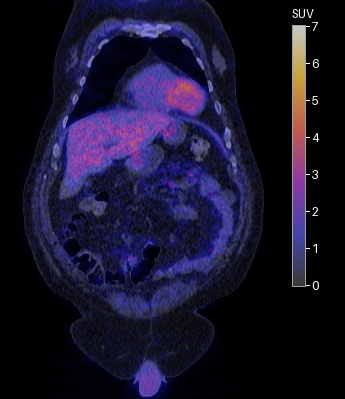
[18F]FDG PET/CT, coronal view; PET fused with CT.
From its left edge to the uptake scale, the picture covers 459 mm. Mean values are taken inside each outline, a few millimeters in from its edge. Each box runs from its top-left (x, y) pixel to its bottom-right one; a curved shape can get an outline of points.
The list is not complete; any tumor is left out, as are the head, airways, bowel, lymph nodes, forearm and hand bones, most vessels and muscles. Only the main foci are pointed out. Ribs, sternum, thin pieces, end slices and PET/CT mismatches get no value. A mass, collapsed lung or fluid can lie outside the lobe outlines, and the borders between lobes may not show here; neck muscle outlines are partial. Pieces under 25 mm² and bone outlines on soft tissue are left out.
The plane lies in the front part of the trunk.
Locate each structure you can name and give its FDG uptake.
Gallbladder at (84, 180) to (90, 184). Liver (59, 111) to (174, 198): mean SUV 2.2. Middle lobe of the right lung outline (133, 60) (137, 61) (126, 66) (113, 84) (111, 98) (107, 102) (92, 113) (79, 117) (67, 125) (68, 118) (76, 108) (77, 101) (84, 89) (84, 84) (91, 69) (120, 64) (121, 62) (132, 62): mean SUV 0.3. Upper lobe of the left lung, (151, 39) to (206, 87), mean SUV 0.3. Upper lobe of the right lung (91, 37) to (148, 68): mean SUV 0.2. Stomach with its contents, (126, 144) to (163, 173) and (162, 120) to (186, 143), mean SUV 1.5. Heart muscle, (174, 79) to (203, 115), mean SUV 3.2. Left ventricle at (189, 96) to (196, 108). Right ventricle (128, 64) to (180, 111): mean SUV 1.8. Sternum at (138, 24) to (158, 36). Right ribs: (98, 39) to (107, 50) and (88, 56) to (93, 66) and (80, 77) to (84, 85) and (73, 96) to (78, 104) and (63, 116) to (67, 126) and (53, 142) to (58, 149). The left ribs are at (186, 41) to (191, 48) and (197, 58) to (203, 68) and (207, 81) to (210, 91) and (214, 101) to (220, 113).